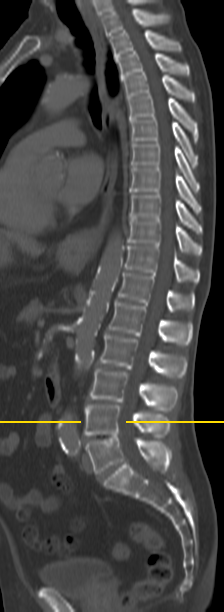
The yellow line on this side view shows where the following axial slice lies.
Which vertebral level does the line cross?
The slice is at L4.
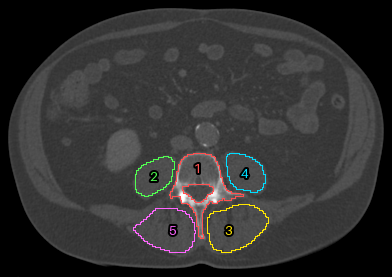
CT, axial slice, bone window.
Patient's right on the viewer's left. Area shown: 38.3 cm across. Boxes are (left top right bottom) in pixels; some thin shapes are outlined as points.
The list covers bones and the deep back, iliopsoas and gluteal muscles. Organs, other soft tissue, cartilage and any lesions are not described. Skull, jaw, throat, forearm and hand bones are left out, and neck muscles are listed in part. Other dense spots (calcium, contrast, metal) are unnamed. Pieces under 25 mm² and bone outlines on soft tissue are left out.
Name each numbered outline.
1: L4 vertebra
2: right psoas
3: left deep back muscles
4: left psoas
5: right deep back muscles